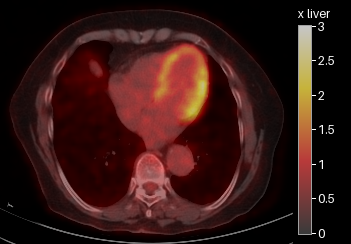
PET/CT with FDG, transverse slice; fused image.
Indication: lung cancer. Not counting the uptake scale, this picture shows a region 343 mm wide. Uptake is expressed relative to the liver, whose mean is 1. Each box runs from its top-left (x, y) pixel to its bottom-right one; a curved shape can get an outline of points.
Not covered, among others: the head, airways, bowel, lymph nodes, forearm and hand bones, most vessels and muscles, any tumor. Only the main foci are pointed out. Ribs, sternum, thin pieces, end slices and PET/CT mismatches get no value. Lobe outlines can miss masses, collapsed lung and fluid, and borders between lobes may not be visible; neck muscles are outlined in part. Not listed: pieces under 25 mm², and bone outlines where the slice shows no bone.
Thoracic level.
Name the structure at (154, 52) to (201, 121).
Left ventricle, mean uptake 1.1 times the liver's.
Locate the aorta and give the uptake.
At (167, 144) to (193, 175); mean uptake 0.8 times the liver's.
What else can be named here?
Left deep back muscles: (153, 204) to (192, 219); mean uptake 0.4 times the liver's
Vertebrae (parts of three levels): (136, 154) to (163, 192) and (143, 176) to (163, 185) and (156, 186) to (163, 192) and (134, 192) to (166, 205) and (146, 210) to (150, 216)
Left atrium: (140, 108) to (174, 140); mean uptake 0.8 times the liver's
Liver: (92, 62) to (98, 73)
Left ribs: (221, 63) to (233, 77) and (232, 90) to (240, 107) and (239, 122) to (242, 143) and outline (235, 175) (237, 175) (235, 182) (226, 198) (215, 208) (202, 210) (221, 197) and (165, 179) to (173, 194)
Right middle lobe: (53, 41) to (109, 119); mean uptake 0.4 times the liver's
Right ventricle: (124, 47) to (177, 99); mean uptake 0.7 times the liver's
Right ribs: (46, 88) to (51, 103) and (48, 120) to (52, 138) and outline (59, 169) (73, 192) (85, 204) (101, 212) (86, 209) (73, 197) (66, 188) (60, 176) and (129, 178) to (135, 193)
Right atrium: (110, 78) to (147, 127); mean uptake 0.7 times the liver's
Left lower lobe: (171, 100) to (239, 204); mean uptake 0.3 times the liver's
Right deep back muscles: (110, 204) to (143, 219); mean uptake 0.4 times the liver's
Left upper lobe: (208, 59) to (233, 104)
Myocardium: outline (182, 46) (193, 47) (203, 57) (208, 72) (208, 85) (204, 101) (196, 114) (190, 120) (179, 123) (177, 121) (192, 107) (201, 88) (201, 67) (192, 52) (183, 51) (177, 56) (168, 82) (153, 106) (150, 96) (167, 62); peak uptake 2.5 times the liver's mean
Right lower lobe: (55, 92) to (143, 205); mean uptake 0.3 times the liver's